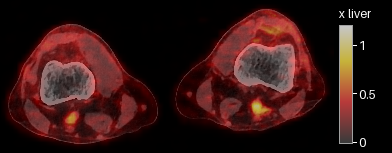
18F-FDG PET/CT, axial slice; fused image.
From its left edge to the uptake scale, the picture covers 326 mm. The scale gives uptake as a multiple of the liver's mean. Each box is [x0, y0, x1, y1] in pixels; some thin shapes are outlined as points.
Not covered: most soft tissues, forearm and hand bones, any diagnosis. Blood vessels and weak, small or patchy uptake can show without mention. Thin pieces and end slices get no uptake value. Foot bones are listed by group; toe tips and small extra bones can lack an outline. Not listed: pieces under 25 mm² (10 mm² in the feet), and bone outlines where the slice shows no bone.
Thigh level.
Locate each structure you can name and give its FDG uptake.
Structures:
- Left femur: [234, 43, 295, 91]; mean uptake 0.1 times the liver's
- Right femur: [39, 60, 95, 104]; mean uptake 0.1 times the liver's